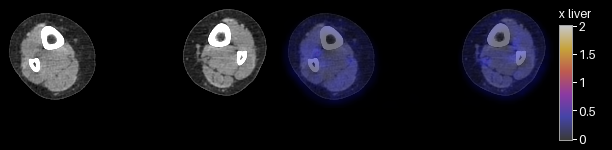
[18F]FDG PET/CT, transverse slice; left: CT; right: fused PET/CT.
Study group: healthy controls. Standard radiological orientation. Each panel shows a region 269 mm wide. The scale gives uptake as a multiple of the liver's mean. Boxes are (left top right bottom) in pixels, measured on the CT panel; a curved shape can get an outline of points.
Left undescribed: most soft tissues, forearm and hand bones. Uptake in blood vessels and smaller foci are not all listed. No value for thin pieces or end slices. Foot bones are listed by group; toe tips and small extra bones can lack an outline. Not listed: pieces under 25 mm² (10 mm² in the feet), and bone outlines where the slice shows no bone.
The slice passes through the lower legs.
Outlined structures:
Left fibula: (236 51 246 64)
Right fibula: (29 58 39 71)
Left tibia: (208 23 230 47); mean uptake 0.1 times the liver's
Right tibia: (41 26 63 49); mean uptake 0.1 times the liver's